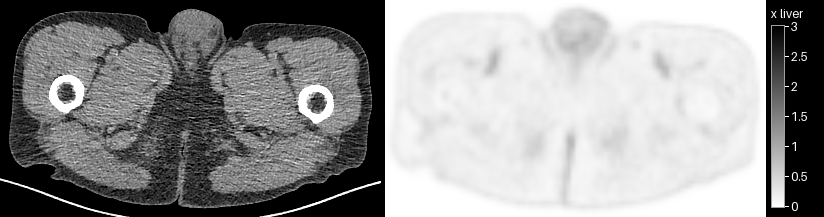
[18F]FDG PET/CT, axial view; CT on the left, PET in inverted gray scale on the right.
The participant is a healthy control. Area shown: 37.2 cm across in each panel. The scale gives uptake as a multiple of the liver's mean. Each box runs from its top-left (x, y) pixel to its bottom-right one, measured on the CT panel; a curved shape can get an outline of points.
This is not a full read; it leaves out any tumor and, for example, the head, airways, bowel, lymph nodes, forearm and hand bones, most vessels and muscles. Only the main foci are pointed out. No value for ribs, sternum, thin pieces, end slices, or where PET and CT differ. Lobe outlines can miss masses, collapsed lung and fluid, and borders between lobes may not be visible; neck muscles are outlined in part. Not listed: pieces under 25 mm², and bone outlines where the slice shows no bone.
Upper thighs.
Outlined structures:
- Left gluteus maximus: (213, 134) to (329, 190); mean uptake 0.2 times the liver's
- Right gluteus maximus: (44, 125) to (143, 185); mean uptake 0.2 times the liver's
- Left femur: (298, 84) to (333, 122); mean uptake 0.1 times the liver's
- Right femur: (49, 74) to (84, 112); mean uptake 0.2 times the liver's